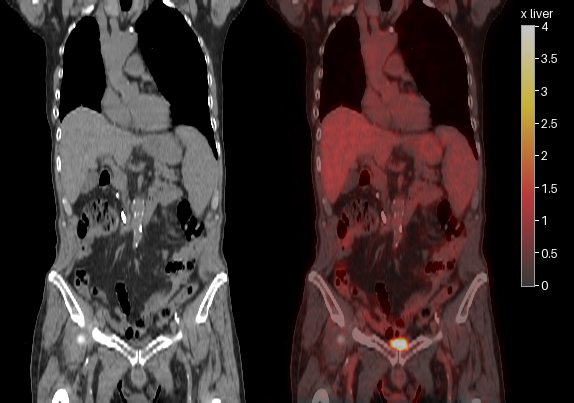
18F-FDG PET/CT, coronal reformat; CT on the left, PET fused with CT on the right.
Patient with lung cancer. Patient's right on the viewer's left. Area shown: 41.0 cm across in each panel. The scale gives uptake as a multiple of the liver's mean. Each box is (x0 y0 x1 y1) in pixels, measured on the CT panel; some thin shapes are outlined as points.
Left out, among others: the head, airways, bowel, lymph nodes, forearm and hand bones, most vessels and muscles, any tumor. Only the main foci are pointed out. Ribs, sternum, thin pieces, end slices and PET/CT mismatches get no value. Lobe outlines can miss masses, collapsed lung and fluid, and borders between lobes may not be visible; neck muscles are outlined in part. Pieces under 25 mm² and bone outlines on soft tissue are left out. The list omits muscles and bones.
The plane lies in the middle of the trunk.
Urinary bladder (131 337 150 349): peak above 4 times the liver's mean, the top of the scale. Gallbladder, (81 172 98 193), mean uptake 0.4 times the liver's. The liver is at (61 106 154 202), here 1.0 times the whole liver's mean. Left lower lobe, outline 202,100 207,100 207,115 213,131 216,155 214,155 214,150 208,137 205,133 202,133 199,127 195,127 194,124 175,124 174,121 178,112 181,112 182,109 187,109 188,106 194,106 195,103 201,103, mean uptake 0.2 times the liver's. The right lower lobe is at (60 94 96 118). Right middle lobe: outline 99,75 104,75 104,90 99,100 100,108 95,108 97,103 94,102 94,97 90,93 87,93 86,96 73,93 72,96 64,96 61,99 61,94 64,94 65,91 87,91 91,81 94,81. The left upper lobe is at (135 0 207 118), mean uptake 0.2 times the liver's. Right upper lobe (61 19 104 93): mean uptake 0.2 times the liver's. The pancreas is at (155 162 177 180) and (111 172 126 190), mean uptake 0.6 times the liver's. Spleen (176 125 216 215): mean uptake 0.8 times the liver's. Stomach (144 134 181 165): mean uptake 0.8 times the liver's. Left thyroid lobe at (129 0 138 15). Right thyroid lobe at (108 0 119 15). Myocardium at outline 149,94 161,94 162,97 168,100 170,121 168,127 165,127 164,130 143,130 142,127 137,127 132,121 131,109 133,109 134,115 143,125 150,125 151,128 156,128 157,125 162,125 165,121 165,106 160,99 154,99. Right atrium, (100 87 129 124), mean uptake 0.7 times the liver's. Left ventricle, (131 97 164 127), mean uptake 0.7 times the liver's. Aorta, (108 31 137 99) and (131 200 143 240), mean uptake 0.7 times the liver's. Left external iliac or femoral artery: (175 316 179 324). Right external iliac artery at (97 312 101 318). Right common iliac artery: (133 241 137 246). Left external iliac or femoral vein at (170 322 176 333). Right external iliac or femoral vein: (99 316 104 330). The portal and splenic vein is at (105 156 122 174) and (154 172 158 174). Pulmonary artery (124 56 143 77): mean uptake 0.7 times the liver's.